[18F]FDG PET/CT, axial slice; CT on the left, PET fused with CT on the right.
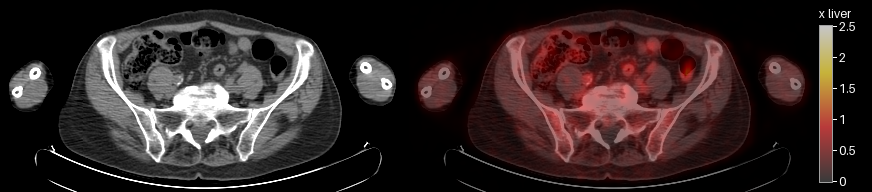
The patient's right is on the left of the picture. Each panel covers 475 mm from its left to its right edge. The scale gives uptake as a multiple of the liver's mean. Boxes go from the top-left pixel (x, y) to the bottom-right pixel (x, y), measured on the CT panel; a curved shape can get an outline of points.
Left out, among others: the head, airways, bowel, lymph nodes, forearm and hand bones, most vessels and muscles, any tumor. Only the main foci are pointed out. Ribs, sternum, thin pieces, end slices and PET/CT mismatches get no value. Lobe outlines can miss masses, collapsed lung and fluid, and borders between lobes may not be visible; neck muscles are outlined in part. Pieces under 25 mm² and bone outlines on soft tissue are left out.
The slice passes through the pelvis.
Left iliac artery at (237, 64) to (246, 72). Right iliac artery: (174, 74) to (183, 84). The left iliac vein is at (225, 82) to (239, 93). Right iliac vein: (168, 87) to (175, 96). The left deep back muscles are at (205, 142) to (234, 165), mean uptake 0.3 times the liver's. Right deep back muscles, (166, 143) to (195, 165), mean uptake 0.3 times the liver's. The left gluteus maximus is at (257, 130) to (295, 155). Right gluteus maximus, (108, 127) to (144, 159), mean uptake 0.3 times the liver's. Left gluteus medius outline (315, 68) (320, 74) (320, 89) (312, 109) (286, 122) (274, 137) (260, 144) (258, 138) (277, 108) (307, 83): mean uptake 0.2 times the liver's. Right gluteus medius, outline (89, 69) (98, 74) (133, 118) (141, 131) (142, 140) (92, 105) (86, 91) (86, 74), mean uptake 0.3 times the liver's. Left psoas (236, 67) to (261, 97): mean uptake 0.3 times the liver's. Left iliacus at outline (295, 64) (294, 77) (288, 87) (269, 103) (259, 105) (289, 76). Right psoas, (148, 68) to (173, 97), mean uptake 0.4 times the liver's. The right iliacus is at (125, 90) to (145, 105). Left ilium outline (298, 40) (306, 41) (313, 50) (306, 77) (269, 113) (255, 137) (252, 152) (245, 160) (241, 160) (237, 145) (253, 110) (265, 108) (276, 101) (295, 78) (299, 63) (296, 44): mean uptake 0.5 times the liver's. The right ilium is at outline (107, 37) (115, 40) (111, 48) (111, 59) (118, 86) (132, 103) (150, 111) (154, 127) (162, 139) (164, 151) (159, 161) (146, 151) (146, 138) (134, 113) (105, 77) (97, 44), mean uptake 0.5 times the liver's. Sacrum (151, 93) to (251, 148): mean uptake 0.4 times the liver's. The vertebra is at (186, 87) to (196, 89).